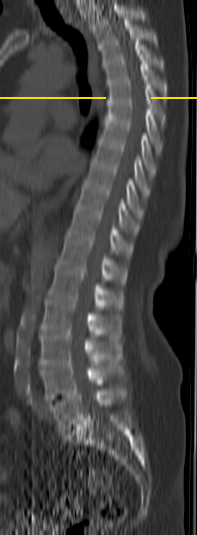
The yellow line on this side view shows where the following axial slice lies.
The line crosses the T5 vertebral body.
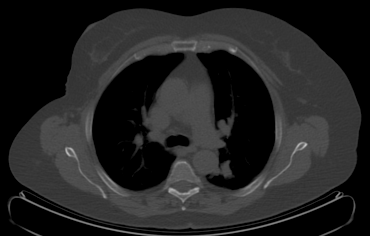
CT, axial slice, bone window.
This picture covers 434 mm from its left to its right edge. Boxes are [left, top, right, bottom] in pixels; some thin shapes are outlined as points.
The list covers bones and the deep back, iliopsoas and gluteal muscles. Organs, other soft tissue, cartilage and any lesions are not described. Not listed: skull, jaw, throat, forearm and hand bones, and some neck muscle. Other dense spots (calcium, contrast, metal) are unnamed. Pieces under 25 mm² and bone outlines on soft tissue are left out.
Anatomy:
- T5 vertebra: [170, 161, 195, 181] and [168, 188, 198, 201]
- Left 3rd rib: [234, 48, 260, 74]
- Left 4th rib: [276, 116, 281, 148]
- Left 5th rib: [235, 175, 263, 196]
- Left 6th rib: [196, 178, 202, 186]
- Right 3rd rib: [114, 54, 136, 75]
- Right 4th rib: [86, 111, 92, 141]
- Right 5th rib: outline 97,170 101,170 127,195 121,195 111,189 103,181
- Right 6th rib: [163, 178, 170, 188]
- Sternum: [172, 40, 196, 50]
- Left scapula: [264, 142, 306, 187]
- Right scapula: [65, 147, 105, 197]
- Left deep back muscles: [189, 195, 216, 208]
- Right deep back muscles: [150, 196, 178, 208]